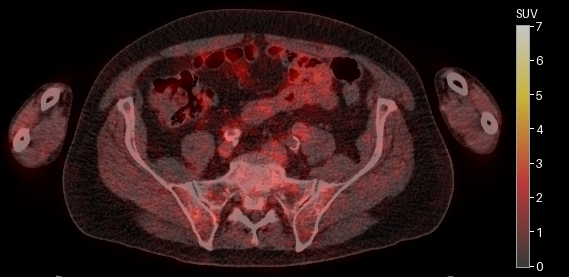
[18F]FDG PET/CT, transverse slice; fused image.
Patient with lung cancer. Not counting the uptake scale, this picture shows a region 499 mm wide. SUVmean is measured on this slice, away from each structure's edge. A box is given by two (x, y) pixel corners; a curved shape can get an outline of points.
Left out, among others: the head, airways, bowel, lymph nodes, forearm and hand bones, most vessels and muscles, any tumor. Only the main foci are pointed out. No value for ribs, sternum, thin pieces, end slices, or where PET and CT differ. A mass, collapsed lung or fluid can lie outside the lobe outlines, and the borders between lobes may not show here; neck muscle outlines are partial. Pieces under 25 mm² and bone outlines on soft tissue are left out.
Pelvic level.
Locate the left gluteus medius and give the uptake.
Outline (395, 122) (404, 127) (411, 145) (410, 172) (404, 186) (370, 208) (330, 223) (324, 221) (326, 213) (343, 193) (379, 169) (386, 160); SUVmean 0.8.
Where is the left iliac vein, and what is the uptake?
At (263, 141)-(288, 166); SUVmean 1.8.
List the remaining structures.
Left deep back muscles: (261, 224)-(288, 249); SUVmean 0.8
Right ilium: outline (127, 96) (133, 99) (134, 140) (143, 160) (175, 184) (194, 181) (197, 197) (213, 212) (217, 226) (211, 249) (200, 245) (191, 221) (175, 196) (127, 149) (126, 119) (117, 104); SUVmean 1.5
Right iliac vein: (218, 142)-(231, 157)
Sacrum: (194, 159)-(316, 215) and outline (235, 209) (239, 210) (240, 214) (254, 226) (271, 210) (276, 220) (258, 226) (254, 232) (256, 240) (252, 241) (254, 235) (247, 225) (239, 220) (229, 220) (229, 216); SUVmean 1.5
Right gluteus medius: outline (100, 138) (110, 139) (135, 170) (182, 210) (185, 221) (164, 220) (112, 191) (98, 171) (97, 144); SUVmean 0.9
Right deep back muscles: (218, 222)-(248, 248); SUVmean 0.8
Right iliopsoas: (151, 133)-(214, 180) and (137, 125)-(146, 158); SUVmean 0.8
Left iliac artery: (284, 136)-(299, 151)
Right gluteus maximus: (134, 213)-(190, 245); SUVmean 0.7
Right iliac artery: (223, 129)-(239, 140)
Left gluteus maximus: (320, 215)-(373, 243); SUVmean 0.5
Left iliopsoas: (300, 110)-(376, 178); SUVmean 0.9
Left ilium: outline (378, 98) (394, 102) (394, 108) (385, 118) (379, 158) (330, 202) (317, 221) (317, 231) (310, 245) (297, 251) (292, 221) (295, 213) (317, 191) (318, 181) (329, 184) (345, 181) (371, 158) (377, 140) (375, 110); SUVmean 1.4
Right gluteus minimus: (115, 116)-(123, 148)